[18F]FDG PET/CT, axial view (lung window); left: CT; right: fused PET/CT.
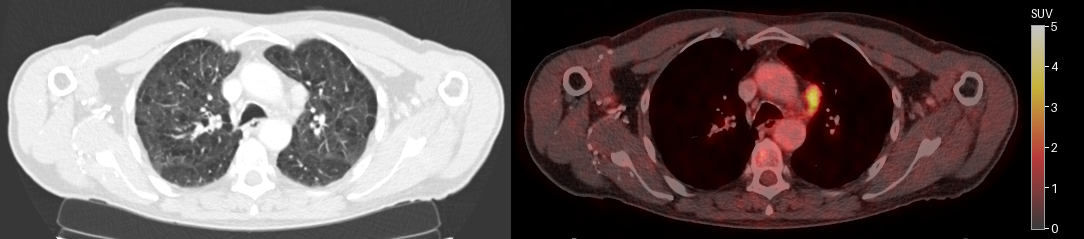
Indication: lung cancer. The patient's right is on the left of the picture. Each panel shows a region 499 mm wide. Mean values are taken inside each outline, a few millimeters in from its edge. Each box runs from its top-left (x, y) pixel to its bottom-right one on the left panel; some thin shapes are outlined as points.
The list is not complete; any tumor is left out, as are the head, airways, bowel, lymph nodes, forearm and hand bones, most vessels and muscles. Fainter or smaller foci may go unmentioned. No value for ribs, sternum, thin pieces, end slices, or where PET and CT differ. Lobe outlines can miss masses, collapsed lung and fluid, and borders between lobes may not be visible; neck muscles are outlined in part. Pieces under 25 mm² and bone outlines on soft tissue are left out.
Thoracic level.
On this slice:
- Left lower lobe: (276, 142) to (353, 186); SUVmean about 0.3
- Right lower lobe: outline (240, 136) (226, 172) (207, 185) (183, 188) (165, 180) (156, 171) (165, 166) (196, 166) (218, 155); SUVmean about 0.3
- Left upper lobe: (263, 39) to (376, 163); SUVmean about 0.3
- Right upper lobe: (134, 39) to (241, 169); SUVmean about 0.3
- Aorta: (240, 62) to (282, 101) and (259, 119) to (290, 149); SUVmean about 1.4
- Left deep back muscles: (260, 192) to (296, 212); SUVmean about 0.7
- Right deep back muscles: (210, 193) to (250, 212); SUVmean about 0.7
- Left humerus: (439, 71) to (467, 105); SUVmean about 0.3
- Right humerus: (48, 66) to (76, 95); SUVmean about 0.4
- Left scapula: outline (420, 138) (424, 138) (425, 141) (419, 150) (404, 158) (386, 180) (360, 196) (349, 198) (351, 194) (367, 191) (386, 177) (399, 160) (406, 143) (410, 139); SUVmean about 0.4
- Right scapula: outline (103, 151) (108, 151) (112, 155) (122, 173) (136, 189) (155, 195) (156, 198) (139, 195) (121, 175) (116, 174) (111, 167) (101, 164) (97, 159) (97, 153); SUVmean about 0.6
- Sternum: (232, 27) to (285, 44)
- Vertebrae (parts of two levels): (233, 141) to (273, 197) and (251, 206) to (256, 214); SUVmean about 1.3
- Right ribs: (165, 35) to (190, 52) and (126, 90) to (133, 112) and (130, 138) to (139, 161) and (229, 167) to (234, 176) and (151, 176) to (178, 195)
- Left ribs: (323, 36) to (355, 64) and (377, 89) to (384, 106) and (376, 121) to (383, 140) and (351, 158) to (369, 180) and (270, 167) to (273, 175) and (311, 192) to (325, 195)
Focal uptake in the chest, left of the midline, next to the left upper lobe, at (291, 88) to (302, 111): peak SUV 4.0 in this picture.